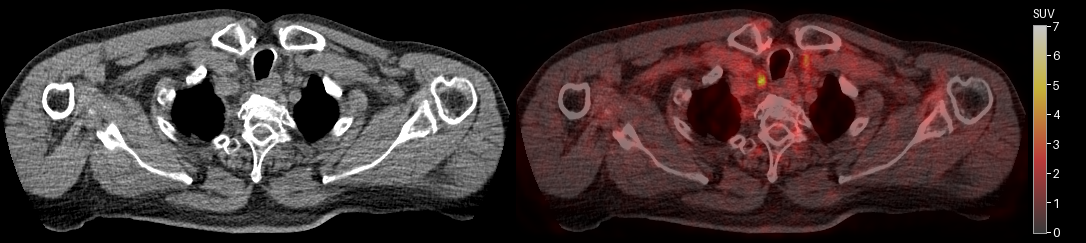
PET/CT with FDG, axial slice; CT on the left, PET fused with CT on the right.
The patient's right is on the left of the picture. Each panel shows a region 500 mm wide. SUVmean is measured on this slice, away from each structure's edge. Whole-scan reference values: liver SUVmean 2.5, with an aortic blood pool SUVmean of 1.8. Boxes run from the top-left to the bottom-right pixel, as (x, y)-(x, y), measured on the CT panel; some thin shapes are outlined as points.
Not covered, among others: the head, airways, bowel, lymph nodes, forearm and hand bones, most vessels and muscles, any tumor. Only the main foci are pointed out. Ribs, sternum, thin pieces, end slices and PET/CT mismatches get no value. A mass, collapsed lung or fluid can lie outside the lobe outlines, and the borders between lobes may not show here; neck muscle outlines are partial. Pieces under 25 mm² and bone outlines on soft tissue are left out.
Level of the thoracic inlet.
[{"structure": "upper lobe of the left lung", "location": "(295, 78)-(336, 138)", "uptake": "mean SUV 0.5, well below the liver"}, {"structure": "upper lobe of the right lung", "location": "(174, 84)-(223, 138)", "uptake": "mean SUV 0.6, well below the liver"}, {"structure": "left lobe of the thyroid", "location": "(264, 44)-(279, 52)"}, {"structure": "right lobe of the thyroid", "location": "(248, 45)-(263, 57)"}, {"structure": "left paraspinal muscles", "location": "(266, 145)-(297, 178)", "uptake": "mean SUV 0.9"}, {"structure": "right paraspinal muscles", "location": "(220, 145)-(253, 181)", "uptake": "mean SUV 0.9"}, {"structure": "left clavicle", "location": "(280, 26)-(326, 49)", "uptake": "mean SUV 0.8"}, {"structure": "right clavicle", "location": "(210, 24)-(251, 53)", "uptake": "mean SUV 1.1"}, {"structure": "left humerus", "location": "(431, 76)-(476, 124)", "uptake": "mean SUV 0.4"}, {"structure": "right humerus", "location": "(42, 82)-(74, 118)", "uptake": "mean SUV 0.4"}, {"structure": "left scapula", "location": "outline (424, 100) (428, 101) (436, 120) (434, 132) (398, 143) (371, 166) (332, 181) (323, 180) (324, 176) (341, 174) (377, 159)", "uptake": "mean SUV 1.1"}, {"structure": "right scapula", "location": "outline (110, 121) (143, 162) (162, 171) (171, 168) (177, 173) (182, 171) (191, 180) (186, 182) (150, 172) (126, 149) (108, 148) (97, 135) (97, 130) and (88, 108)-(94, 115)", "uptake": "mean SUV 0.8"}, {"structure": "vertebrae (parts of three levels)", "location": "(245, 95)-(283, 111) and outline (252, 110) (272, 113) (291, 138) (275, 143) (264, 153) (257, 182) (250, 175) (255, 163) (253, 152) (242, 137) (245, 118) and (224, 138)-(238, 152)", "uptake": "mean SUV 1.3"}, {"structure": "right ribs", "location": "(186, 67)-(205, 84) and (158, 90)-(174, 104) and (158, 118)-(176, 140) and (212, 136)-(228, 147)"}, {"structure": "left ribs", "location": "(323, 78)-(340, 97) and (283, 112)-(296, 127) and (332, 118)-(351, 135)"}]
A focus of increased uptake lies in the lower neck or upper chest, right of the midline, at (241, 75)-(249, 85); SUV up to 5.3 here.